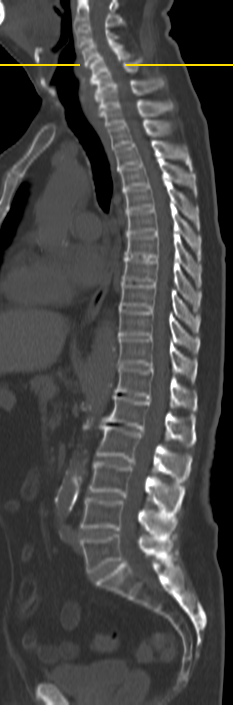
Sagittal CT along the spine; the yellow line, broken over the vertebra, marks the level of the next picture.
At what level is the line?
The line runs through the body of C5.
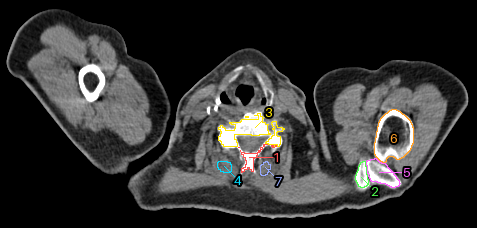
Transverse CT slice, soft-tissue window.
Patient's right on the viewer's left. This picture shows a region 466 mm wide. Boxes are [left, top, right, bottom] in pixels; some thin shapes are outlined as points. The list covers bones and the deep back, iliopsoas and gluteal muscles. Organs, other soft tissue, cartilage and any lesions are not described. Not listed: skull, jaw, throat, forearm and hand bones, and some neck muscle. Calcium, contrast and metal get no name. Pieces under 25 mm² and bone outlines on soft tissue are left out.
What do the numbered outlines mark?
1: C6
2: left clavicle
3: C5
4: right paraspinal muscles (part)
5: left scapula
6: left humerus
7: left paraspinal muscles (part)
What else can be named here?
Right humerus: [79, 64, 104, 101]